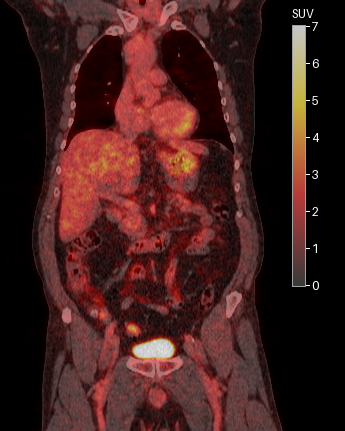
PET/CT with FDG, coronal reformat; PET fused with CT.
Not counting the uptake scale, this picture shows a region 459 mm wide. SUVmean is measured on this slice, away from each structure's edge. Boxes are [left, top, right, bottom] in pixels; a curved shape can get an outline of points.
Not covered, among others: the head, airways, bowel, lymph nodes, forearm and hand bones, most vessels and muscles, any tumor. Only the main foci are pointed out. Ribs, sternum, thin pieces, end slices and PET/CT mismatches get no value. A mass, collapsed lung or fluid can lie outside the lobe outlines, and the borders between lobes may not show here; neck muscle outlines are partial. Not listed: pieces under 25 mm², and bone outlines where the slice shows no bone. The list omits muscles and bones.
The plane lies in the middle of the trunk.
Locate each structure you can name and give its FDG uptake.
Urinary bladder, [133, 339, 172, 357], peak above SUV 7, the top of the scale. Liver [58, 129, 139, 243] and [166, 141, 206, 153]: SUVmean 2.5. The left lower lobe is at [192, 111, 232, 151], SUVmean 0.5, well below the liver. Right lower lobe outline 87,116 111,118 113,121 104,128 80,130 71,137 66,145 74,120 86,118: SUVmean 0.6, well below the liver. Right middle lobe [75, 84, 120, 119]: SUVmean 0.7, well below the liver. The left upper lobe is at [161, 32, 220, 115], SUVmean 0.6, well below the liver. The right upper lobe is at [76, 36, 121, 93], SUVmean 0.5, well below the liver. Pancreas [119, 210, 146, 239] and [168, 193, 187, 205]: SUVmean 2.1, below the liver. The stomach is at [159, 150, 198, 192], SUVmean 2.6; within 1 cm of its outline or inside it: peak SUV 4.9 in this picture. The left thyroid lobe is at [143, 2, 154, 18]. Right thyroid lobe at [136, 7, 142, 16]. Myocardium outline 171,97 185,99 193,105 196,111 196,123 193,130 184,138 179,138 178,140 160,138 154,132 154,124 164,133 179,133 188,125 188,111 181,104 166,102: SUVmean 2.4, similar to the liver. Left atrium: [151, 105, 162, 121]. The right atrium is at [114, 88, 146, 130], SUVmean 2.2, similar to the liver. The left ventricle is at [154, 103, 188, 132], SUVmean 2.7, similar to the liver. The aorta is at [131, 41, 158, 104], SUVmean 2.1, below the liver. Left external iliac or femoral artery: [185, 334, 194, 342]. The right external iliac artery is at [105, 322, 113, 342]. Left external iliac or femoral vein: [183, 341, 196, 361]. The right external iliac or femoral vein is at [110, 335, 118, 364], SUVmean 1.6, below the liver. The inferior vena cava is at [119, 127, 135, 138]. Portal and splenic vein, [97, 191, 140, 209] and [164, 204, 170, 211], SUVmean 2.0, below the liver. Pulmonary artery, [149, 69, 165, 85], SUVmean 2.2, similar to the liver.
Further areas of uptake in the abdomen or pelvis: [130, 326, 134, 331]; peak SUV 4.6 in this picture.